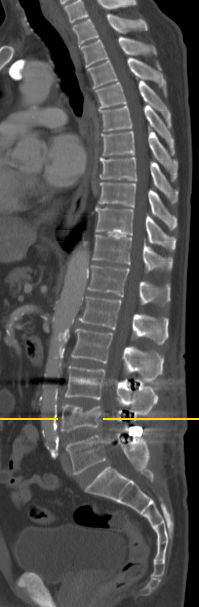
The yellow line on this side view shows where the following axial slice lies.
Level: L4.
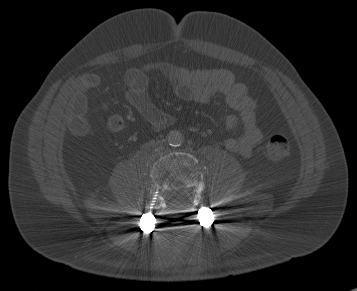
Transverse CT slice, bone window.
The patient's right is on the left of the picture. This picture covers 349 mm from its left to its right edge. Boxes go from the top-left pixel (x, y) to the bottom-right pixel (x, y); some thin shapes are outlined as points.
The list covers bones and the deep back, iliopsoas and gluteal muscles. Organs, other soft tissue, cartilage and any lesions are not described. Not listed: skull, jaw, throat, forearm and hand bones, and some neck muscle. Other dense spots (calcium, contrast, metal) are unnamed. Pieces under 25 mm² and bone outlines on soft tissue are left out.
| Structure | Location |
|---|---|
| L4 | (146, 152) to (205, 214) and (118, 197) to (142, 213) and (211, 198) to (227, 206) |
| left paraspinal muscles | (185, 220) to (244, 260) |
| right paraspinal muscles | (111, 228) to (174, 265) |
| left psoas muscle | (205, 147) to (242, 190) |
| right psoas muscle | (112, 154) to (140, 199) |